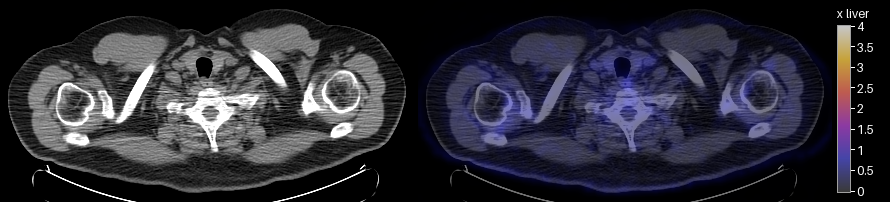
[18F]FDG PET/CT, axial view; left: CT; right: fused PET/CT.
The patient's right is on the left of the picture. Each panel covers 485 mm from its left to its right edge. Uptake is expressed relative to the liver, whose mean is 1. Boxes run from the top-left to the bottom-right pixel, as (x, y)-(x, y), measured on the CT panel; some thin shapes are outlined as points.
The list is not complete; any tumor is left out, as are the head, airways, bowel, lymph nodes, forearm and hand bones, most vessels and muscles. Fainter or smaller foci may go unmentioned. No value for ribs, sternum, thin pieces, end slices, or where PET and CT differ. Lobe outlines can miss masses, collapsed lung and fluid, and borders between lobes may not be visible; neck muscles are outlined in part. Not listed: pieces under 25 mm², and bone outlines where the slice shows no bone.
Lower neck and top of the chest.
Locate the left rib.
At (225, 95)-(257, 108).
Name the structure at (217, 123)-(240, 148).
Left deep back muscles, mean uptake 0.3 times the liver's.
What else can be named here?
Right thyroid lobe: (185, 52)-(202, 73)
Right humerus: (56, 82)-(93, 126); mean uptake 0.2 times the liver's
Left scapula: (302, 86)-(329, 115) and (332, 122)-(351, 137); mean uptake 0.4 times the liver's
Left thyroid lobe: (211, 54)-(223, 72)
Left humerus: (322, 70)-(359, 113); mean uptake 0.2 times the liver's
Right rib: (166, 98)-(192, 111)
Left clavicle: outline (254, 51) (264, 56) (274, 66) (284, 85) (277, 82) (254, 59)
Vertebrae (parts of two levels): (199, 88)-(218, 96) and outline (199, 98) (221, 98) (228, 107) (236, 111) (215, 130) (215, 151) (212, 150) (204, 128) (188, 115) (177, 112) (180, 108) (191, 108)
Right clavicle: outline (149, 67) (152, 69) (151, 73) (131, 111) (122, 121) (114, 121) (123, 111) (137, 81)
Right scapula: (88, 92)-(115, 120) and (65, 130)-(87, 144)
Right deep back muscles: (180, 124)-(205, 148); mean uptake 0.2 times the liver's